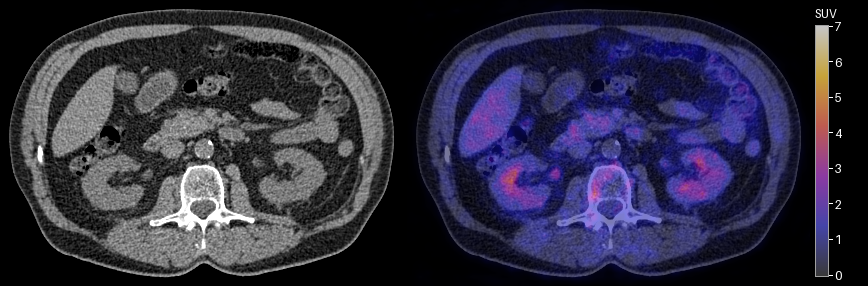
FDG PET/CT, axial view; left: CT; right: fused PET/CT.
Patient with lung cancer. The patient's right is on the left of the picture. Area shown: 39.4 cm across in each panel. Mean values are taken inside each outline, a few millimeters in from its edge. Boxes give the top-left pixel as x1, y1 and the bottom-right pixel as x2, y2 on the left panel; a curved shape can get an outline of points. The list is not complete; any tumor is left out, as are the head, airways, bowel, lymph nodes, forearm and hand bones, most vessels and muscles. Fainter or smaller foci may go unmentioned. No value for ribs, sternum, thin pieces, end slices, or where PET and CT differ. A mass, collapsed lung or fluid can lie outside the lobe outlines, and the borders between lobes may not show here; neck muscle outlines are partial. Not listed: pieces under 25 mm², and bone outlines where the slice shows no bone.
Abdomen.
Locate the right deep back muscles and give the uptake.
At x1=111 y1=228 x2=198 y2=264; SUVmean 0.9.
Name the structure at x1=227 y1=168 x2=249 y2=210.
Left psoas, SUVmean 0.9.
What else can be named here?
Left deep back muscles: x1=212 y1=223 x2=289 y2=262; SUVmean 0.8
Gallbladder: x1=115 y1=71 x2=138 y2=94; SUVmean 0.7, well below the liver
Left kidney: x1=259 y1=148 x2=324 y2=204; SUVmean 2.1, above the liver
Pancreas: x1=161 y1=111 x2=211 y2=137; SUVmean 1.7, similar to the liver
Vertebrae (parts of two levels): outline 193,166 214,168 221,178 224,207 254,220 248,222 233,217 227,224 222,224 217,219 208,219 208,215 216,210 215,201 196,199 189,205 189,211 199,220 206,221 203,228 197,219 188,220 184,227 179,227 177,220 150,224 152,220 160,220 181,210 182,177 and x1=188 y1=221 x2=195 y2=228; SUVmean 1.8
Liver: x1=51 y1=64 x2=117 y2=156; SUVmean 1.8
Right psoas: x1=158 y1=178 x2=175 y2=211; SUVmean 1.0
Stomach: x1=148 y1=71 x2=177 y2=97; SUVmean 1.0, below the liver
Inferior vena cava: x1=161 y1=140 x2=184 y2=157; SUVmean 1.2, below the liver
Right rib: x1=38 y1=146 x2=41 y2=162
Aorta: x1=195 y1=138 x2=214 y2=159; SUVmean 0.9, below the liver
Right kidney: x1=82 y1=155 x2=143 y2=210; SUVmean 2.1, above the liver